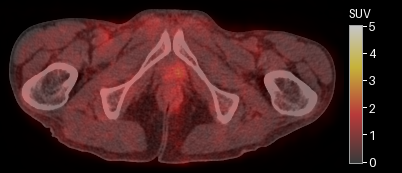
18F-FDG PET/CT, axial slice; fused image.
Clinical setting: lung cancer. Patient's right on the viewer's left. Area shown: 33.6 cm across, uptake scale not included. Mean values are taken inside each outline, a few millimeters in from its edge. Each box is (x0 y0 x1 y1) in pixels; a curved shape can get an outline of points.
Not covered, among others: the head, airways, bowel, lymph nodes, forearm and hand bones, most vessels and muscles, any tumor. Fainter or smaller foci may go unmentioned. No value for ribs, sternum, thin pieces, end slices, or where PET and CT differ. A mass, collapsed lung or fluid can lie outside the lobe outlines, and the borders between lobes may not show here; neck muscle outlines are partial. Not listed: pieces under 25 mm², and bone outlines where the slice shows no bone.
The slice passes through the pelvis.
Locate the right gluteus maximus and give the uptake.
At (58 112 143 149); mean SUV 0.8.
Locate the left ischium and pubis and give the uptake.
Outline 178,30 183,33 189,51 209,83 222,92 237,96 237,106 228,122 216,119 212,93 176,55 173,38; mean SUV 0.9.
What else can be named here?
Right femur: (22 62 77 110); mean SUV 0.6
Left gluteus maximus: (186 117 278 152); mean SUV 0.7
Left femur: (264 70 317 116); mean SUV 0.5
Left iliopsoas muscle: (264 50 280 68)
Right ischium and pubis: outline 166,30 169,51 131,84 123,96 117,117 110,119 102,106 101,89 128,83; mean SUV 0.9
Right iliopsoas muscle: (62 41 86 62); mean SUV 0.8